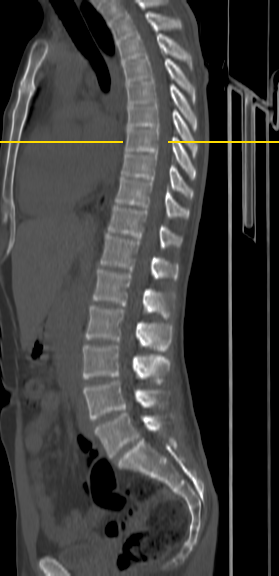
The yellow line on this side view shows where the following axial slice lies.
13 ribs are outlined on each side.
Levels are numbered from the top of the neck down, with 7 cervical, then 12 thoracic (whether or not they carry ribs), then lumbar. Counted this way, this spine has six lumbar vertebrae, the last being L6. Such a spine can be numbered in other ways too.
The line runs through the body of T9.
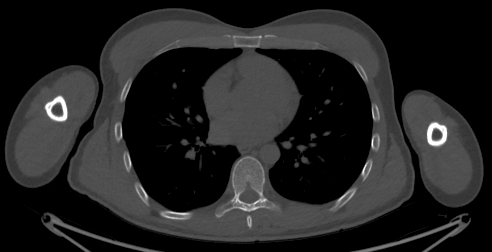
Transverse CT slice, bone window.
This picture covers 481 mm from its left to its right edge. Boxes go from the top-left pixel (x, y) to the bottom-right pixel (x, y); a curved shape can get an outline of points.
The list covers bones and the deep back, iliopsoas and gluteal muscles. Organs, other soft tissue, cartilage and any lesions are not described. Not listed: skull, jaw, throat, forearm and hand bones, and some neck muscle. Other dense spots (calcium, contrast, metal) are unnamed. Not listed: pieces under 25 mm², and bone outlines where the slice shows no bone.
| Structure | Location |
|---|---|
| part of T8 | (247, 215) to (251, 226) |
| T9 | (215, 157) to (280, 217) |
| left rib 5 | (355, 64) to (367, 83) |
| left rib 6 | (372, 106) to (379, 121) |
| left rib 7 | (371, 135) to (379, 151) |
| left rib 8 | (361, 161) to (371, 180) |
| left rib 9 | (329, 189) to (354, 210) |
| right rib 4 | (154, 44) to (174, 56) |
| right rib 5 | (120, 81) to (129, 102) |
| right rib 6 | (115, 123) to (121, 142) |
| right rib 7 | (123, 153) to (130, 172) |
| right rib 8 | (136, 184) to (148, 205) |
| right rib 9 | (162, 212) to (192, 218) |
| sternum | (232, 35) to (262, 47) |
| left humerus | (426, 121) to (447, 146) |
| right humerus | (45, 95) to (67, 121) |
| left paraspinal muscles | (254, 211) to (307, 229) |
| right paraspinal muscles | (205, 212) to (245, 231) |